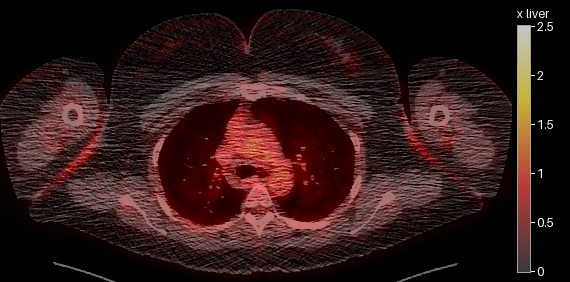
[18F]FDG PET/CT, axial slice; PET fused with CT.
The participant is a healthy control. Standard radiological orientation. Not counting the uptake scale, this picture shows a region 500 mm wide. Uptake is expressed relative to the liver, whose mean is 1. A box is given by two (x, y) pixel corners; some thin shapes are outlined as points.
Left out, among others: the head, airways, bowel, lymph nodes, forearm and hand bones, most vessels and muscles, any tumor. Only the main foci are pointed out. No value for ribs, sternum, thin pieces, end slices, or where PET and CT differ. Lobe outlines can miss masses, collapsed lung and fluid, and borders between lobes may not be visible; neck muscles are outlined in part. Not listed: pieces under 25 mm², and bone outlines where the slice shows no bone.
The slice passes through the chest.
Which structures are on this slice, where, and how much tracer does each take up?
Anatomy and uptake:
- Left lower lobe: (278, 196)-(326, 220)
- Left upper lobe: (252, 100)-(354, 212); mean uptake 0.4 times the liver's
- Right upper lobe: (159, 100)-(244, 223); mean uptake 0.3 times the liver's
- Aorta: (226, 120)-(261, 156) and (269, 170)-(293, 195); mean uptake 0.9 times the liver's
- Pulmonary artery: (264, 136)-(276, 155)
- Left deep back muscles: (263, 224)-(290, 240); mean uptake 0.3 times the liver's
- Right deep back muscles: (229, 224)-(256, 241); mean uptake 0.4 times the liver's
- Left humerus: (428, 105)-(449, 126); mean uptake 0.3 times the liver's
- Right humerus: (62, 103)-(83, 125); mean uptake 0.3 times the liver's
- Left scapula: (373, 191)-(394, 214) and (351, 220)-(368, 232)
- Right scapula: (119, 194)-(165, 233)
- Sternum: (239, 83)-(268, 99)
- Vertebrae (parts of two levels): (246, 185)-(271, 206) and (246, 213)-(253, 217) and (264, 213)-(273, 217) and (246, 216)-(273, 235); mean uptake 0.7 times the liver's
- Right ribs: (152, 139)-(163, 164) and (158, 198)-(177, 220) and (208, 212)-(243, 231)
- Left ribs: (298, 96)-(310, 101) and (351, 133)-(359, 150) and (349, 176)-(359, 201) and (274, 212)-(323, 228)